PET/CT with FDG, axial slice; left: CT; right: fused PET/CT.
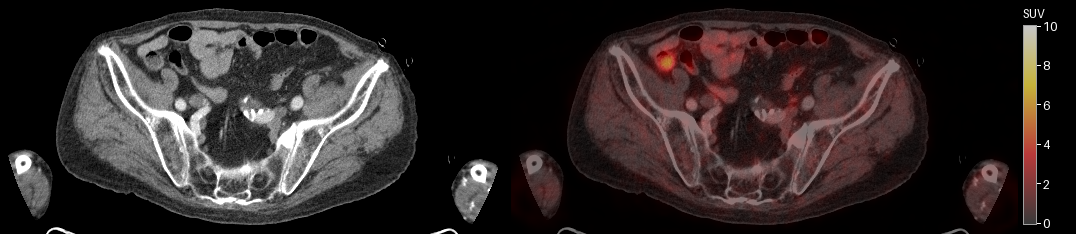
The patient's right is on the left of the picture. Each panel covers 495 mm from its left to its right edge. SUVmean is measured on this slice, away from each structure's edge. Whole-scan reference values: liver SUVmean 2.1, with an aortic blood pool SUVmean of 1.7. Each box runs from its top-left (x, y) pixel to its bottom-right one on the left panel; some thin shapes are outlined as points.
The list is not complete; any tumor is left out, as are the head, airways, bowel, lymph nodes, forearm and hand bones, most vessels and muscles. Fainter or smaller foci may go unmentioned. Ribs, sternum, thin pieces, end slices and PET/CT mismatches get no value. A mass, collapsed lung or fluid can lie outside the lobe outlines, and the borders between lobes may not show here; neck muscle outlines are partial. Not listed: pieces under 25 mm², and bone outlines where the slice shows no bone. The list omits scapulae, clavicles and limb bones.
Pelvis.
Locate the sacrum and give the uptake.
At (179, 122) to (295, 204); mean SUV 0.7.
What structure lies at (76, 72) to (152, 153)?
Right gluteus medius, mean SUV 0.8.
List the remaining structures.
Right iliopsoas muscle: (123, 58) to (176, 108); mean SUV 0.8
Left gluteus minimus: outline (379, 75) (386, 75) (387, 87) (372, 114) (350, 130) (334, 134) (336, 129) (349, 123) (362, 111); mean SUV 0.9
Right gluteus minimus: outline (99, 60) (104, 63) (113, 88) (141, 125) (131, 121) (110, 101) (97, 73); mean SUV 0.8
Left iliac artery: (291, 95) to (302, 108)
Left gluteus maximus: outline (350, 157) (361, 160) (352, 176) (319, 191) (306, 201) (291, 202) (294, 195) (306, 188) (320, 171); mean SUV 0.8
Right pelvic bone: outline (102, 46) (115, 52) (136, 93) (145, 102) (178, 115) (176, 128) (187, 158) (186, 170) (182, 178) (179, 177) (178, 184) (163, 168) (150, 129) (126, 105) (114, 87) (106, 58) (99, 51); mean SUV 0.8
Right iliac artery: (176, 98) to (186, 110)
Left iliopsoas muscle: (302, 62) to (372, 117); mean SUV 0.8
Right iliac vein: (190, 95) to (202, 107)
Left iliac vein: (271, 108) to (286, 122)
Right gluteus maximus: outline (97, 143) (118, 143) (144, 158) (179, 189) (182, 199) (168, 196) (135, 174) (103, 161) (94, 154); mean SUV 0.6
Left gluteus medius: outline (390, 89) (396, 92) (399, 102) (399, 121) (395, 131) (376, 147) (342, 151) (316, 167) (323, 148) (334, 138) (370, 120) (379, 111); mean SUV 0.8
Left pelvic bone: outline (379, 60) (383, 60) (387, 68) (376, 77) (364, 107) (353, 119) (327, 135) (301, 181) (290, 193) (283, 193) (283, 174) (296, 139) (294, 128) (305, 120) (326, 117) (341, 108) (360, 78); mean SUV 0.9
Further areas of uptake in the abdomen or pelvis: (149, 55) to (161, 68); SUV up to 5.8 here.